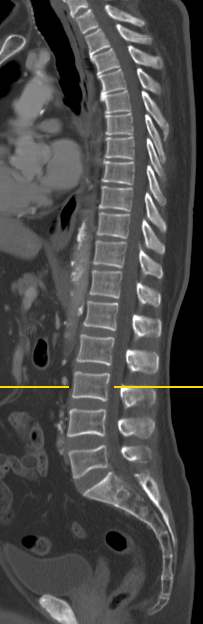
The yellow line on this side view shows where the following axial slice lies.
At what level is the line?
The line runs through the body of L3.
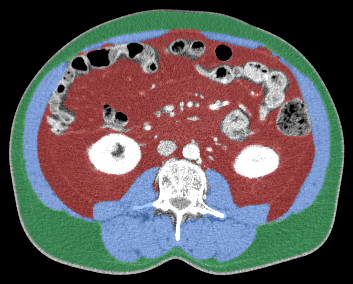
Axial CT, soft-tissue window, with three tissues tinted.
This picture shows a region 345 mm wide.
Cross-sectional areas at the third lumbar vertebra:
Green: subcutaneous fat, 151 cm²
Blue: skeletal muscle, 144 cm²
Red: visceral fat, 239 cm²